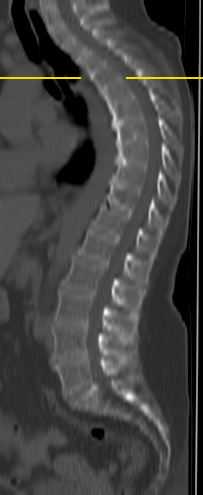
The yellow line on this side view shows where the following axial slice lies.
Level: T5.
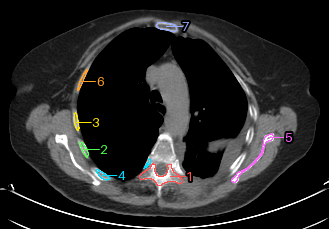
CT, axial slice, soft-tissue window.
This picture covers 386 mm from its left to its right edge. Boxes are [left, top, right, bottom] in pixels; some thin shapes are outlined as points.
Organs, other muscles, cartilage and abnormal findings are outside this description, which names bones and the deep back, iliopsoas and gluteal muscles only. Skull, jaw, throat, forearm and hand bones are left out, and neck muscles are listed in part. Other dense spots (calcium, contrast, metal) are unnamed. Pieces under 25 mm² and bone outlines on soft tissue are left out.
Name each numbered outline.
1: T6 vertebra
2: right 5th rib
3: right 4th rib
4: right 6th rib
5: left scapula
6: right 3rd rib
7: sternum
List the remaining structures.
T5 vertebra: [151, 135, 174, 162] and [158, 186, 160, 195]
Left 3rd rib: [235, 75, 249, 94]
Left 4th rib: [249, 107, 256, 119]
Left 5th rib: [246, 130, 252, 143]
Left 6th rib: [230, 155, 244, 173] and [174, 160, 181, 173]
Right scapula: outline 62,134 65,134 67,137 67,144 74,160 96,175 100,179 100,183 95,184 93,178 73,162 65,145 56,140 56,135
Left deep back muscles: [164, 184, 186, 198]
Right deep back muscles: [137, 180, 155, 194]